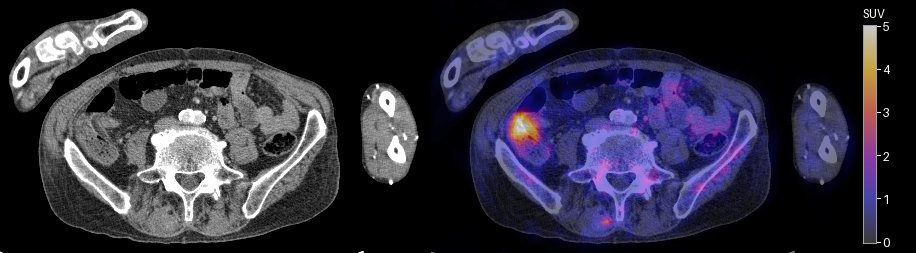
18F-FDG PET/CT, axial slice; CT on the left, PET fused with CT on the right.
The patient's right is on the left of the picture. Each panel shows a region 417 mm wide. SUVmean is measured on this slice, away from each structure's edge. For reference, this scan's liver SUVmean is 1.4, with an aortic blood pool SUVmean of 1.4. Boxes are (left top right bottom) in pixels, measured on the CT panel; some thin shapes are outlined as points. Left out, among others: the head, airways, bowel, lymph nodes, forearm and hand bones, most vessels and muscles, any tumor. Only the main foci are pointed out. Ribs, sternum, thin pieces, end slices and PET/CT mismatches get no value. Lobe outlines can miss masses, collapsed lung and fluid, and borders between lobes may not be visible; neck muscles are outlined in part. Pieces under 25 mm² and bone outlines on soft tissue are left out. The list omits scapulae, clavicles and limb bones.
The slice passes through the pelvis.
Anatomy and uptake:
- Left iliac artery: (192 111 205 123)
- Right iliac artery: (178 109 193 122)
- Right iliac vein: (158 121 166 128)
- Left deep back muscles: (197 201 240 234); SUVmean 0.5
- Right deep back muscles: (134 192 182 234); SUVmean 0.7
- Left gluteus medius: outline 314,148 317,148 316,159 302,182 276,202 266,203 272,189; SUVmean 0.8
- Right gluteus medius: (83 183 99 197)
- Left psoas: (227 128 256 162); SUVmean 0.7
- Right psoas: (127 132 146 165); SUVmean 0.6
- Left hip bone: outline 311,109 319,111 325,124 322,136 273,184 254,217 246,219 241,208 252,183 294,153; SUVmean 1.0
- Right hip bone: outline 67,137 95,171 130,197 128,213 118,213 91,183 72,170 64,157; SUVmean 0.9
- Vertebra: (138 128 242 220); SUVmean 1.1
There is increased uptake outside the named organs at (82 116 101 135) (peak above SUV 5, the top of the scale).